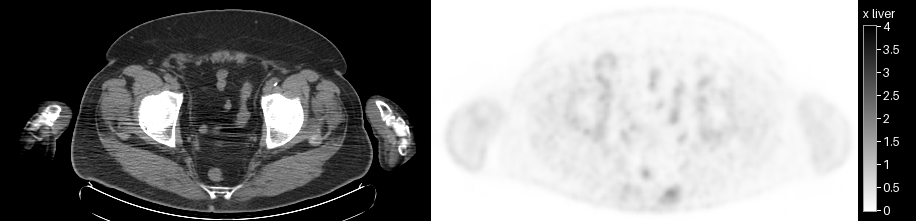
18F-FDG PET/CT, axial slice; CT on the left, PET in inverted gray scale on the right.
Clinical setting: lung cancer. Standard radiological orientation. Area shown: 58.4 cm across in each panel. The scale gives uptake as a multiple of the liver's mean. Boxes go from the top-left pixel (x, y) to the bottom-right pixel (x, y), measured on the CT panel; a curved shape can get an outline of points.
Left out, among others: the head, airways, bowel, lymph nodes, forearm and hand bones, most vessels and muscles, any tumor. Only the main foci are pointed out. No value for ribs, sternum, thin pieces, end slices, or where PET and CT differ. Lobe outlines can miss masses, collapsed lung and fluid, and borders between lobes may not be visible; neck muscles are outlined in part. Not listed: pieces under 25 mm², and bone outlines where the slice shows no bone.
The slice passes through the pelvis.
[{"structure": "left external iliac or femoral artery", "location": "(270, 78) to (278, 85)"}, {"structure": "right external iliac or femoral artery", "location": "(164, 74) to (171, 81)"}, {"structure": "left external iliac or femoral vein", "location": "(263, 82) to (271, 94)"}, {"structure": "right external iliac or femoral vein", "location": "(170, 80) to (178, 90)"}, {"structure": "left gluteus maximus", "location": "(240, 143) to (337, 197)", "uptake": "mean uptake 0.3 times the liver's"}, {"structure": "right gluteus maximus", "location": "(105, 139) to (200, 198)", "uptake": "mean uptake 0.3 times the liver's"}, {"structure": "left gluteus medius", "location": "(327, 108) to (335, 119) and (318, 138) to (324, 142)"}, {"structure": "right gluteus medius", "location": "(99, 95) to (122, 137)", "uptake": "mean uptake 0.4 times the liver's"}, {"structure": "left gluteus minimus", "location": "(304, 96) to (323, 134)", "uptake": "mean uptake 0.3 times the liver's"}, {"structure": "right gluteus minimus", "location": "(119, 106) to (143, 135)"}, {"structure": "left iliopsoas", "location": "(276, 74) to (312, 96)", "uptake": "mean uptake 0.3 times the liver's"}, {"structure": "right iliopsoas", "location": "(134, 70) to (166, 92)", "uptake": "mean uptake 0.4 times the liver's"}, {"structure": "left ilium and acetabulum", "location": "(262, 94) to (302, 148)", "uptake": "mean uptake 0.6 times the liver's"}, {"structure": "right ilium and acetabulum", "location": "(141, 91) to (181, 146)", "uptake": "mean uptake 0.6 times the liver's"}, {"structure": "sacrum", "location": "(201, 185) to (240, 198)"}, {"structure": "left femur", "location": "(275, 107) to (291, 122)"}, {"structure": "right femur", "location": "(140, 101) to (165, 121)"}]